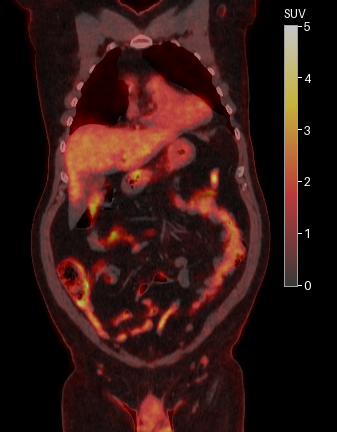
PET/CT with FDG, coronal slice; fused image.
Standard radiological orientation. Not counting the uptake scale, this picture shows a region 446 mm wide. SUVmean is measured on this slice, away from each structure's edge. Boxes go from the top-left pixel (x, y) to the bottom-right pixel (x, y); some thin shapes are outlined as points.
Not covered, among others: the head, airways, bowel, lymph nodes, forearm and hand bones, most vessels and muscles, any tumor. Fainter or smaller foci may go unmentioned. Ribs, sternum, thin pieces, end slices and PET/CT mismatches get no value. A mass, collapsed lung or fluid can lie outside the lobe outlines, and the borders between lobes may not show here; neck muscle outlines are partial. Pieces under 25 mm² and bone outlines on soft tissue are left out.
The plane lies in the front part of the trunk.
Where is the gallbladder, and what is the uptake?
At (85, 175) to (103, 207); SUVmean about 1.4.
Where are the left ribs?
At (172, 40) to (178, 46) and (194, 54) to (199, 58) and (208, 68) to (213, 74) and (216, 87) to (221, 95) and (226, 105) to (231, 114) and (234, 129) to (239, 139) and (239, 166) to (243, 176).
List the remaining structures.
Right ribs: (106, 45) to (111, 50) and (89, 66) to (94, 72) and (77, 84) to (82, 90) and (71, 98) to (76, 106) and (67, 117) to (71, 125) and (60, 142) to (64, 151) and (60, 173) to (66, 181)
Left ventricle: (186, 101) to (208, 121); SUVmean about 1.8
Right upper lobe: (82, 49) to (127, 97); SUVmean about 0.4
Right atrium: (125, 103) to (136, 121); SUVmean about 1.4
Liver: (65, 124) to (178, 228); SUVmean about 2.1
Right ventricle: (140, 82) to (194, 132); SUVmean about 1.7
Left upper lobe: outline (165, 44) (175, 45) (183, 51) (189, 52) (206, 70) (210, 75) (210, 83) (215, 89) (219, 104) (224, 108) (227, 116) (212, 109) (212, 103) (207, 95) (193, 92) (186, 86) (165, 78) (144, 57) (143, 52) (151, 47) (160, 47) and (230, 128) to (232, 132); SUVmean about 0.4
Stomach: (167, 138) to (194, 172) and (123, 170) to (152, 193); SUVmean about 1.6
Myocardium: (175, 94) to (211, 125); SUVmean about 1.9
Pulmonary artery: (147, 79) to (158, 85)
Right middle lobe: (71, 93) to (127, 132); SUVmean about 0.5
Sternum: (130, 35) to (151, 48)